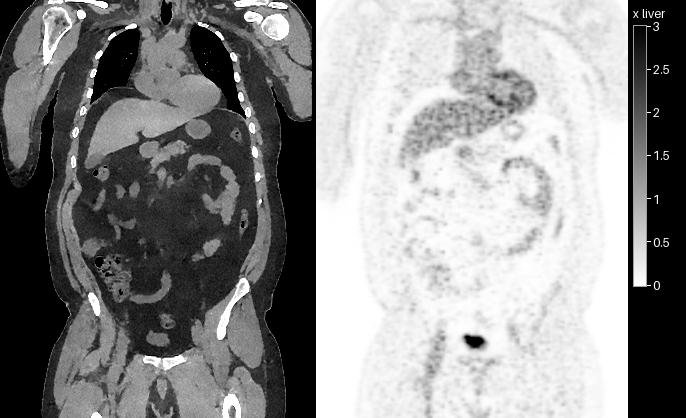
PET/CT with FDG, coronal view; left: CT; right: PET, darker meaning more uptake.
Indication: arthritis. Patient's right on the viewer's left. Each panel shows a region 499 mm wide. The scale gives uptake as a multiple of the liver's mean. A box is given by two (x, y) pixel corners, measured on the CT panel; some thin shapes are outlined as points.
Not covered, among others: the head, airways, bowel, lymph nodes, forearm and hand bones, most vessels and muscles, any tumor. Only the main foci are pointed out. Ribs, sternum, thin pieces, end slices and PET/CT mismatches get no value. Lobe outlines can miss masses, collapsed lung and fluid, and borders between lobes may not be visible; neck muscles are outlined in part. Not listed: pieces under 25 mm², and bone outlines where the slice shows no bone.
The plane lies in the middle of the trunk.
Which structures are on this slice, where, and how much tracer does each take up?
Bladder, (147, 332)-(168, 344), peak above the display maximum of 3 x liver. Gallbladder at (84, 153)-(102, 167). The liver is at (87, 96)-(193, 155), mean uptake on this slice 1.1 times the whole liver's mean. Middle lobe of the right lung, (91, 68)-(131, 99), about 0.3 x liver. The upper lobe of the left lung is at (191, 25)-(243, 113), about 0.2 x liver. Upper lobe of the right lung (96, 29)-(139, 70): about 0.2 x liver. The pancreas is at (151, 140)-(188, 168), about 0.4 x liver. Stomach with its contents, (185, 119)-(210, 138) and (143, 140)-(158, 154), about 0.5 x liver. Left lobe of the thyroid: (175, 0)-(179, 13). Right lobe of the thyroid: (151, 0)-(159, 15). The heart muscle is at outline (190, 73) (207, 76) (219, 91) (217, 103) (203, 112) (182, 109) (178, 105) (174, 105) (169, 99) (169, 95) (172, 95) (179, 103) (191, 108) (199, 108) (210, 102) (213, 98) (213, 90) (203, 79) (181, 78) (183, 75), about 1.5 x liver. The right atrium is at (135, 69)-(164, 99), about 0.9 x liver. The left ventricle is at (169, 79)-(212, 107), about 1.2 x liver. Aorta, (147, 35)-(184, 82), about 0.8 x liver. Left external iliac artery: (195, 318)-(199, 326). The right external iliac or femoral artery is at (116, 328)-(123, 348). Left external iliac or femoral vein, (191, 324)-(199, 343), about 0.7 x liver. Right external iliac or femoral vein (117, 335)-(128, 367): about 0.9 x liver. Pulmonary artery, (167, 50)-(184, 65), about 0.9 x liver. Left gluteus medius, (233, 294)-(258, 347), about 0.2 x liver. The left gluteus minimus is at (227, 304)-(240, 351), about 0.2 x liver. Right gluteus minimus: (89, 310)-(91, 316). Left iliopsoas muscle, outline (235, 284) (231, 301) (215, 325) (215, 343) (217, 344) (218, 352) (228, 354) (231, 358) (225, 382) (218, 386) (214, 377) (212, 358) (205, 351) (199, 338) (199, 328) (204, 322) (204, 317) (208, 310) (219, 302), about 0.2 x liver. Right iliopsoas muscle, (100, 308)-(116, 364), about 0.2 x liver. Left iliac bone outline (243, 277) (247, 280) (248, 291) (235, 300) (229, 310) (228, 322) (224, 327) (223, 337) (218, 338) (217, 328) (222, 314) (236, 291) (236, 285) (240, 278): about 0.5 x liver. Left pubis, (163, 355)-(183, 369), about 0.7 x liver. The right iliac bone is at (88, 292)-(98, 314), about 0.4 x liver. Right pubic bone near the pubic tubercle, (143, 355)-(159, 366), about 0.5 x liver. The left clavicle is at (235, 0)-(268, 5). Right clavicle at (80, 0)-(106, 7) and (65, 0)-(78, 0). Left femur (222, 393)-(240, 417): about 0.2 x liver. The right femur is at (90, 410)-(102, 417). Left humerus, (261, 11)-(288, 39), about 0.3 x liver. Right humerus (43, 5)-(71, 63): about 0.3 x liver. The left scapula is at (245, 8)-(263, 24) and (269, 1)-(286, 8), about 0.5 x liver. The right scapula is at (49, 0)-(62, 5) and (77, 8)-(84, 18). Right ribs at (124, 24)-(135, 28) and (108, 33)-(114, 39) and (96, 50)-(101, 58) and (90, 69)-(95, 77) and (87, 88)-(92, 98) and (80, 106)-(85, 114) and (72, 128)-(78, 135) and (71, 155)-(74, 165). The left ribs are at (197, 23)-(207, 27) and (216, 31)-(223, 39) and (230, 53)-(236, 60) and (235, 73)-(238, 80) and (238, 93)-(243, 100) and (244, 108)-(249, 117) and (249, 123)-(254, 132) and (252, 146)-(257, 157) and (256, 173)-(260, 180).